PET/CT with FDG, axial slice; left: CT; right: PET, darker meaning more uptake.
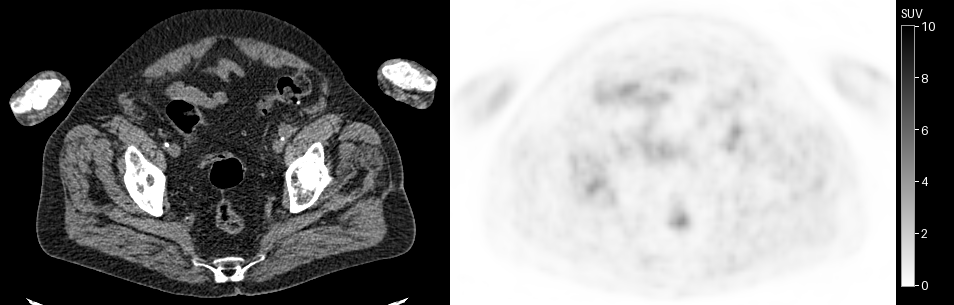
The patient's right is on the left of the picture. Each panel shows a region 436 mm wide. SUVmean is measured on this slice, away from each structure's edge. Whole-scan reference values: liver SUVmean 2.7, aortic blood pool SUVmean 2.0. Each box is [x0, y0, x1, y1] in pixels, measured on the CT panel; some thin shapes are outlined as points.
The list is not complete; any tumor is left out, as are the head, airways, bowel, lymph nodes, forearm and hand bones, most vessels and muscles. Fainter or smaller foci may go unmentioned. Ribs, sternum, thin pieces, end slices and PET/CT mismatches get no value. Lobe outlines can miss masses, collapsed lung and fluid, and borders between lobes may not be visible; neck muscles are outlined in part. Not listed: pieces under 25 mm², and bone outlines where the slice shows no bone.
The slice passes through the pelvis.
Left external iliac or femoral artery: [279, 125, 294, 141]. The right external iliac artery is at [164, 142, 168, 147]. Left external iliac or femoral vein: [273, 139, 283, 152]. The right external iliac vein is at [167, 144, 180, 156]. Left gluteus maximus outline 372,202 380,207 383,219 383,230 377,240 326,253 286,272 272,275 258,272 259,265 282,245 307,231 340,221: mean SUV 0.9. Right gluteus maximus, [67, 213, 195, 280], mean SUV 0.6. Left gluteus medius, [355, 147, 378, 196], mean SUV 1.1. The right gluteus medius is at [59, 142, 98, 212], mean SUV 0.8. Left gluteus minimus, [321, 145, 354, 204], mean SUV 1.2. Right gluteus minimus outline 99,145 106,147 107,161 115,180 137,209 127,209 116,203 102,187 95,173 95,153: mean SUV 0.8. Left iliopsoas muscle [285, 119, 331, 158]: mean SUV 1.1. Right iliopsoas muscle [118, 124, 163, 166]: mean SUV 0.9. Left pelvic bone, [285, 142, 329, 212], mean SUV 0.8. The right iliac bone and acetabulum are at [124, 145, 164, 215], mean SUV 1.9. Sacrum, outline 259,254 263,254 263,258 247,267 240,280 232,280 236,272 232,267 222,269 226,280 218,281 209,267 193,263 193,259 198,259 202,264 209,265 216,259 225,258 252,262, mean SUV 0.5.